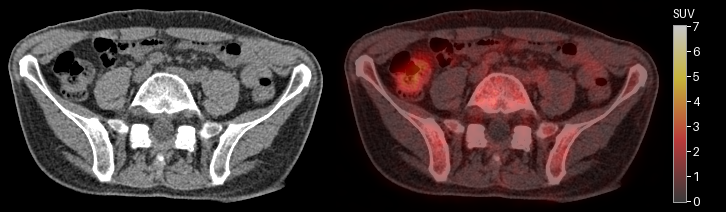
18F-FDG PET/CT, transverse slice; CT on the left, PET fused with CT on the right.
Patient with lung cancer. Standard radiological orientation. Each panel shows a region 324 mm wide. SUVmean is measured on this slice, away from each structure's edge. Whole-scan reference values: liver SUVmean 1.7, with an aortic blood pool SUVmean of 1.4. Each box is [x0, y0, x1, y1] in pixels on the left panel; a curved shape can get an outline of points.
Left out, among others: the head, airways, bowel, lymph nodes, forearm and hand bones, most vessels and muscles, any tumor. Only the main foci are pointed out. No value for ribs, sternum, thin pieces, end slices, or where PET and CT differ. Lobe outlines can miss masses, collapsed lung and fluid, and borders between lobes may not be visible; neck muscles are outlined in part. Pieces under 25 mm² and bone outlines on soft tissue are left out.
Pelvis.
Anatomy and uptake:
Left iliac artery: [194, 68, 208, 80]
Right iliac artery: [146, 52, 162, 64]
Left iliac vein: [166, 66, 196, 84]
Right iliac vein: [132, 66, 150, 82]
Left deep back muscles: [166, 155, 205, 188]; SUVmean 0.6
Right deep back muscles: [119, 149, 156, 185]; SUVmean 0.6
Left gluteus maximus: [237, 162, 256, 173]
Right gluteus maximus: [63, 154, 87, 171]
Left gluteus medius: outline 297,95 301,95 301,102 270,144 248,159 235,162 235,148 243,137; SUVmean 0.6
Right gluteus medius: outline 31,85 84,134 90,146 90,156 78,153 52,130 31,93; SUVmean 0.5
Left psoas: [200, 71, 238, 111]; SUVmean 0.9
Left iliacus: [232, 106, 270, 122]
Right psoas: [94, 68, 130, 107]; SUVmean 0.7
Right iliacus: [54, 94, 93, 114]
Left ilium: outline 300,63 310,71 307,85 275,113 248,128 238,138 228,157 227,176 222,184 212,184 209,166 220,137 229,125 241,125 267,114 289,87 292,71; SUVmean 1.4
Right ilium: outline 28,54 36,58 44,84 62,105 82,117 96,118 107,132 113,152 110,181 100,181 92,170 94,152 83,129 63,113 33,80 20,73 18,63; SUVmean 1.6
Sacrum: [199, 121, 221, 137] and [108, 120, 128, 133] and [131, 125, 147, 137] and [182, 126, 194, 137]
Vertebra: [132, 74, 196, 113] and [175, 135, 191, 150] and [134, 137, 148, 147]; SUVmean 2.1